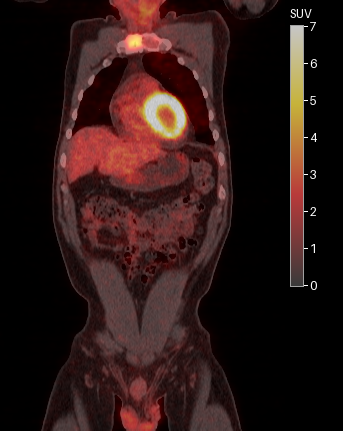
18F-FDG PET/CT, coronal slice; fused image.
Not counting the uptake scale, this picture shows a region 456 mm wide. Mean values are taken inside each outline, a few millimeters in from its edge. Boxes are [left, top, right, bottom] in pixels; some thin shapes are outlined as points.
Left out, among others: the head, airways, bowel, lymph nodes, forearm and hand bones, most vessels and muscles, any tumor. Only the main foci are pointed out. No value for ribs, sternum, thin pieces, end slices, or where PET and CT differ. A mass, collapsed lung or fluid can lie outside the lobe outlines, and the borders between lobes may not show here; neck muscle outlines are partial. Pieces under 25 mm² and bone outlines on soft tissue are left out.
The plane lies in the front part of the trunk.
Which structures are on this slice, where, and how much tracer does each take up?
Outlined structures:
Liver: [66, 127, 166, 181]; mean SUV 2.4
Middle lobe of the right lung: [73, 88, 112, 130]; mean SUV 0.6, well below the liver
Upper lobe of the left lung: outline 150,52 172,54 178,64 191,71 204,99 208,128 213,141 197,140 196,129 181,101 170,91 167,91 162,82 146,70 143,58; mean SUV 0.9, well below the liver
Upper lobe of the right lung: [90, 58, 126, 91]; mean SUV 0.5, well below the liver
Stomach with its contents: [109, 152, 188, 190]; mean SUV 1.2, below the liver
Heart muscle: outline 162,96 174,99 183,109 188,127 185,140 178,143 161,140 151,125 151,103; above the display maximum of SUV 7
Left ventricle: [158, 103, 183, 140]; mean SUV 4.5, above the liver
Right ventricle: [118, 82, 162, 141]; mean SUV 2.8, above the liver
Pulmonary artery: [142, 77, 155, 85]
Sternum: [123, 34, 160, 53]
Right ribs: [103, 60, 106, 66] and [88, 75, 92, 83] and [78, 90, 82, 100] and [71, 111, 75, 119] and [66, 129, 70, 138] and [60, 152, 64, 166]
Left ribs: [167, 41, 170, 50] and [179, 58, 183, 65] and [193, 71, 197, 80] and [202, 86, 206, 96] and [209, 111, 213, 119] and [212, 129, 217, 140] and [218, 152, 223, 164] and [219, 184, 225, 198]
Focal uptake in the sternum, at [129, 37, 139, 46]: SUV up to 4.9 here. Focal uptake in the lower neck, near the midline, at [139, 2, 153, 16]: SUV up to 3.8 here.